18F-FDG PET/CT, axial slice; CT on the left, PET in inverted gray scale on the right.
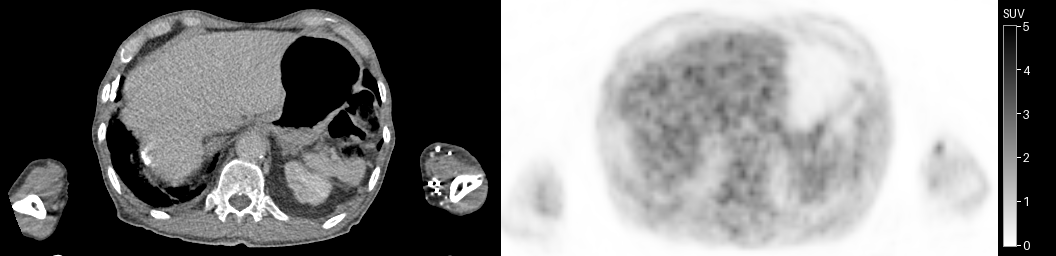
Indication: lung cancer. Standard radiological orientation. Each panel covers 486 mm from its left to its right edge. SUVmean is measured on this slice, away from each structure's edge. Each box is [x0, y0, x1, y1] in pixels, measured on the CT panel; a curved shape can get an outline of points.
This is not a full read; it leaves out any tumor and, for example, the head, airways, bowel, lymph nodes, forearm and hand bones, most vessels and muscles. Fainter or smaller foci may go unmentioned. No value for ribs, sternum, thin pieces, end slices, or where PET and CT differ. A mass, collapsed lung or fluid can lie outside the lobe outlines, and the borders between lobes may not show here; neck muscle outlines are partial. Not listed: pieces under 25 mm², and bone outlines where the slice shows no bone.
Level of the lung bases and upper abdomen.
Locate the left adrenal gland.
At [282, 149, 287, 155].
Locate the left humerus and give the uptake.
At [450, 175, 481, 202]; SUVmean about 0.5.
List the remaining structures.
Vertebra: [216, 160, 264, 220]; SUVmean about 2.1
Portal and splenic vein: [327, 149, 335, 155]
Right deep back muscles: [177, 213, 233, 234]; SUVmean about 1.2
Spleen: [303, 152, 366, 185]; SUVmean about 1.8
Right humerus: [13, 194, 45, 218]; SUVmean about 0.9
Left ribs: [377, 81, 384, 100] and [384, 126, 389, 140] and [370, 167, 379, 188] and [264, 197, 287, 220] and [323, 213, 346, 226]
Left kidney: [283, 161, 332, 205]; SUVmean about 1.9
Liver: [122, 30, 296, 183]; SUVmean about 2.1
Left deep back muscles: [243, 218, 310, 240]; SUVmean about 1.0
Aorta: [236, 133, 266, 159]; SUVmean about 1.9
Left lower lobe: [365, 72, 378, 94]
Right lower lobe: outline 113,116 118,116 135,140 139,169 145,179 162,187 202,187 195,199 186,205 154,206 133,194 120,179 111,160 106,132; SUVmean about 1.0
Right ribs: [103, 84, 110, 100] and [99, 123, 104, 139] and [108, 167, 119, 192] and [206, 194, 214, 207] and [151, 210, 167, 217]
Inferior vena cava: [202, 121, 222, 132]
Stomach: [257, 35, 361, 151]; SUVmean about 0.7